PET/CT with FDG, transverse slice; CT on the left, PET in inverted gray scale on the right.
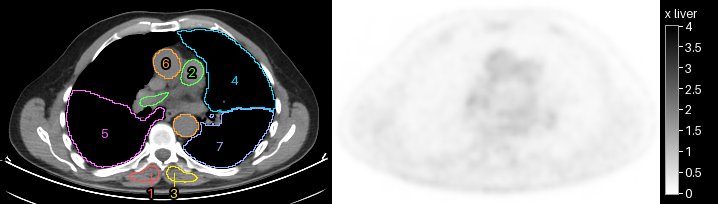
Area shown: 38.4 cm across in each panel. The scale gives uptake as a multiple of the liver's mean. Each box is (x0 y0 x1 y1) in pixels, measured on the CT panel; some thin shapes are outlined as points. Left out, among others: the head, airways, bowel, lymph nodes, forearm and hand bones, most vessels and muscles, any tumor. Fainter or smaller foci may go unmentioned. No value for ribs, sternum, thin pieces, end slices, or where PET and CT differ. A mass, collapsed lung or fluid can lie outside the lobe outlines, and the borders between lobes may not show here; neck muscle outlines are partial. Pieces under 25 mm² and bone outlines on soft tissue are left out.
Chest.
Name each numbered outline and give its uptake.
1: right deep back muscles, mean uptake 0.3 times the liver's
2: pulmonary artery, mean uptake 0.7 times the liver's
3: left deep back muscles, mean uptake 0.3 times the liver's
4: left upper lobe, mean uptake 0.2 times the liver's
5: right lower lobe, mean uptake 0.2 times the liver's
6: aorta, mean uptake 0.7 times the liver's
7: left lower lobe, mean uptake 0.2 times the liver's
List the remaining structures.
Right middle lobe: (89 82 136 106)
Right upper lobe: (73 32 177 90); mean uptake 0.2 times the liver's
Left scapula: (253 126 294 163)
Right scapula: (37 127 76 170)
Sternum: (150 21 179 31)
Vertebrae (parts of two levels): outline 157,125 170,128 177,160 165,163 171,156 171,151 160,147 153,155 161,163 151,161 136,171 136,167 150,154 149,137 152,128 and (179 162 189 171) and (159 164 166 169)
Right ribs: (93 35 118 59) and (63 87 70 101) and (60 113 64 127) and (63 135 70 148) and outline 146,145 148,153 133,167 105,176 96,174 100,170 117,167 133,160 and (72 154 83 168)
Left ribs: (213 25 232 37) and (262 65 273 84) and (275 99 280 113) and (270 122 276 135) and (255 142 266 157) and outline 178,144 196,163 219,170 235,167 239,169 230,175 200,171 188,164 177,153